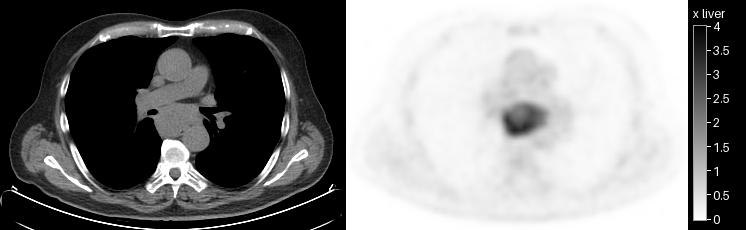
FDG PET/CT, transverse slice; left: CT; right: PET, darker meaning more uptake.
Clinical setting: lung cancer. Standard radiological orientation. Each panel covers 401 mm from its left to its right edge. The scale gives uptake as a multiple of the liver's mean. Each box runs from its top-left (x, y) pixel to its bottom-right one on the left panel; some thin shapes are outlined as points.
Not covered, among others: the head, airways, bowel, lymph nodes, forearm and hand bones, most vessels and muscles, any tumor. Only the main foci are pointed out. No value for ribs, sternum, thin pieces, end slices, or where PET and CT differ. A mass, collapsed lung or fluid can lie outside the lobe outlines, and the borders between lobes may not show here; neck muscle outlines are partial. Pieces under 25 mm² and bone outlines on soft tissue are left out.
Chest.
[{"structure": "left lower lobe", "location": "(196, 118) to (276, 186)", "uptake": "mean uptake 0.2 times the liver's"}, {"structure": "right lower lobe", "location": "(72, 112) to (161, 188)", "uptake": "mean uptake 0.2 times the liver's"}, {"structure": "right middle lobe", "location": "(73, 86) to (134, 124)"}, {"structure": "left upper lobe", "location": "(194, 33) to (284, 140)", "uptake": "mean uptake 0.1 times the liver's"}, {"structure": "right upper lobe", "location": "(66, 36) to (176, 131)", "uptake": "mean uptake 0.1 times the liver's"}, {"structure": "aorta", "location": "(158, 48) to (190, 81) and (182, 124) to (209, 151)", "uptake": "mean uptake 0.7 times the liver's"}, {"structure": "pulmonary artery", "location": "(141, 67) to (206, 110) and (219, 120) to (223, 126)", "uptake": "mean uptake 0.7 times the liver's"}, {"structure": "left deep back muscles", "location": "(179, 186) to (208, 202)", "uptake": "mean uptake 0.4 times the liver's"}, {"structure": "right deep back muscles", "location": "(140, 186) to (171, 202)", "uptake": "mean uptake 0.4 times the liver's"}, {"structure": "left scapula", "location": "(266, 150) to (307, 184)"}, {"structure": "right scapula", "location": "outline (48, 156) (51, 156) (69, 176) (90, 189) (88, 190) (79, 186) (58, 168) (47, 164) (44, 160)"}, {"structure": "sternum", "location": "(159, 25) to (193, 36)"}, {"structure": "vertebrae (parts of two levels)", "location": "outline (168, 142) (177, 142) (186, 148) (185, 171) (202, 189) (198, 191) (185, 182) (166, 182) (152, 192) (147, 189) (163, 173) (162, 147) and (172, 183) to (180, 195)"}, {"structure": "right ribs", "location": "(61, 76) to (68, 96) and (61, 114) to (68, 132) and outline (71, 146) (76, 149) (88, 172) (89, 179) (96, 186) (88, 180) (77, 165) (72, 154) and (154, 164) to (161, 178)"}, {"structure": "left ribs", "location": "(281, 72) to (289, 98) and (281, 116) to (288, 135) and (257, 151) to (278, 183) and (187, 163) to (205, 184)"}]
Increased uptake in the chest, near the midline, next to the aorta and the pulmonary artery covers (155, 102) to (202, 137) (peak uptake 3.5 times the liver's mean).